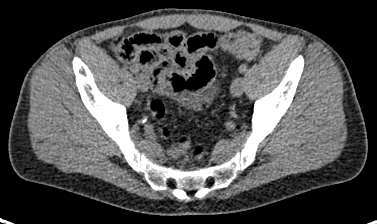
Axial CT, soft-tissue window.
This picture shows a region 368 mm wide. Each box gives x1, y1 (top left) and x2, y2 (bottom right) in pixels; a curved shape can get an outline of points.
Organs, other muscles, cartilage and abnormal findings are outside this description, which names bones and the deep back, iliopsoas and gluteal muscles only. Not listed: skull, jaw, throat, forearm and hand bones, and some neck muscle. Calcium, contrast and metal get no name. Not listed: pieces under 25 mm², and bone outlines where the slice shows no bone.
Pelvic level.
Left ilium: outline 300,55 304,62 291,102 274,127 257,143 250,164 241,168 241,151 254,130 255,101 282,82 292,61. Right ilium: outline 74,58 79,58 87,66 100,92 124,106 128,137 139,154 139,167 129,164 117,141 106,133 84,105 72,63. Sacrum: x1=141 y1=155 x2=239 y2=199. Left gluteus maximus at outline 340,128 341,147 330,159 313,167 272,177 247,190 235,190 238,180 275,155 304,148. The right gluteus maximus is at outline 38,137 63,141 107,158 144,181 148,193 132,193 110,180 52,164 38,154 35,148 35,138. Left gluteus medius at x1=269 y1=55 x2=341 y2=150. Right gluteus medius at outline 48,60 54,64 57,96 63,110 105,141 110,150 98,150 70,139 43,139 35,134 31,123 32,83 37,69. Left gluteus minimus: x1=285 y1=58 x2=316 y2=120. The right gluteus minimus is at outline 61,54 67,55 70,61 77,96 99,128 78,119 66,107 58,73. Left iliopsoas at x1=241 y1=38 x2=297 y2=96. Right iliopsoas at x1=78 y1=43 x2=134 y2=102.